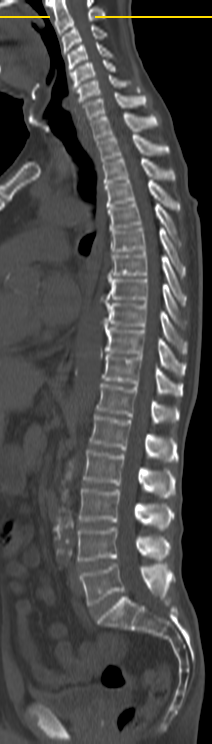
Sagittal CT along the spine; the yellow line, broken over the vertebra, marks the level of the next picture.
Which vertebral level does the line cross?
The line crosses the C2 vertebral body.
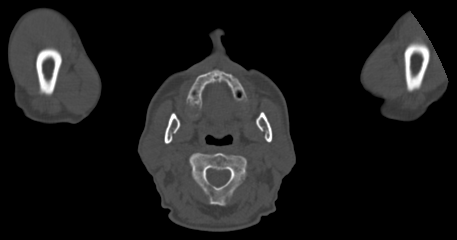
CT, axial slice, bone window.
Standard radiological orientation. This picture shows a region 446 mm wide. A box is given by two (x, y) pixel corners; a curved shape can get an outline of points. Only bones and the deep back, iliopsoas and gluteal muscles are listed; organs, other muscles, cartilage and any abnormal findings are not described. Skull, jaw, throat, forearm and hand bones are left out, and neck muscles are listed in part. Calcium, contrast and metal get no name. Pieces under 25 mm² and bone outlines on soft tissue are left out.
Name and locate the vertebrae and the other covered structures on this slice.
On this slice:
- C2 vertebra: (190, 152)-(246, 205)
- Left humerus: (404, 38)-(429, 92)
- Right humerus: (36, 46)-(61, 96)